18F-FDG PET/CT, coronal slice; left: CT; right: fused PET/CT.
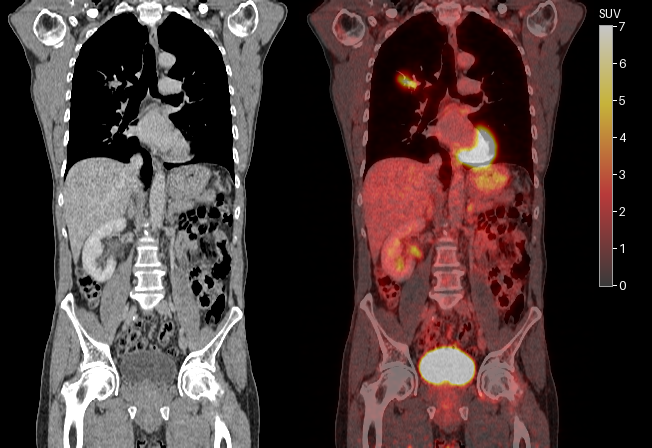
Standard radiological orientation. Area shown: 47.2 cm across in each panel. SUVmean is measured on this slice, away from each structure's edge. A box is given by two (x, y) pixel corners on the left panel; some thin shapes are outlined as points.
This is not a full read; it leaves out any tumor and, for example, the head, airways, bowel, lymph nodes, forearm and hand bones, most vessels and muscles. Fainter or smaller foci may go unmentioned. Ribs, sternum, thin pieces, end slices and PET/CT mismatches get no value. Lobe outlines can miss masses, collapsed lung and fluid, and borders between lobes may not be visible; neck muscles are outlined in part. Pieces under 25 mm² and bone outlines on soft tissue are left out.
The plane lies in the middle of the trunk.
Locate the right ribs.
At (115, 2)-(131, 12) and (86, 28)-(96, 36) and (75, 45)-(81, 50) and (70, 58)-(74, 66) and (67, 73)-(71, 81) and (65, 90)-(70, 98) and (64, 109)-(69, 121) and (64, 131)-(67, 145) and (61, 161)-(66, 175) and (58, 193)-(62, 203) and (62, 227)-(66, 235).
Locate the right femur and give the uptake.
At (61, 369)-(113, 447); mean SUV 0.6.
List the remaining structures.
Right iliac vein: (123, 306)-(135, 329)
Left femur: (183, 367)-(221, 402) and (214, 414)-(230, 447); mean SUV 0.7
Right gluteus minimus: (65, 324)-(81, 376); mean SUV 0.7
Left gluteus minimus: (220, 330)-(233, 374); mean SUV 0.5
Liver: (64, 157)-(137, 261); mean SUV 2.2
Left ischiopubic ramus: (161, 407)-(168, 419)
Left humerus: (227, 0)-(257, 36); mean SUV 0.5
Right scapula: (69, 15)-(76, 25) and (53, 41)-(62, 48)
Lower lobe of the right lung: (65, 105)-(151, 185) and (133, 120)-(137, 125); mean SUV 0.4, well below the liver
Left iliac vein: (156, 300)-(168, 316) and (178, 334)-(186, 350); mean SUV 1.5, below the liver
Left atrium: (136, 109)-(174, 149); mean SUV 1.9, similar to the liver
Portal or splenic vein: (171, 202)-(174, 205)
Left clavicle: (198, 4)-(206, 12)
Vertebrae (parts of 7 levels): (147, 2)-(153, 5) and (138, 4)-(160, 20) and (144, 21)-(155, 25) and (144, 223)-(147, 226) and (139, 231)-(153, 241) and (134, 246)-(160, 265) and (134, 270)-(163, 290) and (129, 292)-(163, 310); mean SUV 1.6
Left ribs: (166, 6)-(188, 16) and (204, 28)-(212, 35) and (218, 47)-(224, 53) and (225, 66)-(230, 76) and (228, 86)-(232, 95) and (230, 105)-(235, 115) and (232, 126)-(237, 138) and (232, 148)-(237, 162) and (235, 176)-(238, 186) and (235, 206)-(238, 216)
IVC: (127, 156)-(142, 188)
Spleen: (228, 199)-(229, 205)
Lower lobe of the left lung: (164, 107)-(233, 179); mean SUV 1.0, below the liver
Left adrenal: (167, 204)-(176, 224)
Pancreas: (172, 199)-(193, 213) and (195, 199)-(199, 201); mean SUV 2.0, similar to the liver
Right kidney: (82, 216)-(126, 280); mean SUV 2.5, similar to the liver
Bladder: (120, 352)-(175, 383); peak above the display maximum of SUV 7
Right clavicle: (87, 7)-(97, 18)
Left iliac bone and acetabulum: outline (232, 306) (237, 306) (240, 309) (240, 318) (228, 328) (219, 343) (213, 358) (213, 370) (195, 368) (189, 372) (184, 379) (180, 395) (178, 391) (178, 373) (185, 358) (190, 352) (202, 349) (223, 329); mean SUV 0.9
Upper lobe of the left lung: (157, 13)-(229, 121); mean SUV 0.4, well below the liver
Heart muscle: (167, 137)-(190, 160); above the display maximum of SUV 7
Right humerus: (33, 7)-(65, 46); mean SUV 0.7
Right iliac bone and acetabulum: outline (68, 292) (71, 292) (74, 312) (81, 325) (97, 341) (106, 343) (108, 347) (111, 363) (117, 375) (116, 395) (115, 390) (112, 389) (112, 382) (105, 374) (102, 372) (86, 372) (86, 369) (81, 366) (84, 363) (81, 339) (68, 311) (61, 306); mean SUV 0.8
Upper lobe of the right lung: (70, 15)-(147, 110); mean SUV 0.4 outside the focus, well below the liver
Left iliopsoas muscle: outline (175, 270) (179, 272) (193, 296) (198, 313) (199, 328) (204, 326) (212, 326) (214, 328) (227, 313) (222, 329) (205, 344) (193, 350) (189, 348) (173, 305) (171, 276) and (208, 407)-(213, 415); mean SUV 0.7
Right iliopsoas muscle: (75, 257)-(130, 340); mean SUV 0.7
Left gluteus medius: (231, 326)-(243, 372); mean SUV 0.5
Right ischiopubic ramus: (128, 407)-(135, 417)
Pulmonary artery: (159, 81)-(176, 91); mean SUV 1.7, below the liver
Right gluteus medius: (49, 311)-(69, 381); mean SUV 0.6
Stomach with its contents: (168, 165)-(210, 200); mean SUV 3.1, above the liver
Aorta: (149, 171)-(165, 226) and (159, 54)-(175, 66); mean SUV 1.8, below the liver
Left iliac artery: (168, 300)-(175, 312) and (178, 328)-(182, 333)
Right adrenal: (126, 204)-(132, 218)
On PET there is increased uptake at (99, 262)-(102, 267) and (112, 247)-(119, 254), in or next to the right kidney (brightest of these: SUV up to 4.8 here).
A focus of increased uptake lies at the edge of the upper lobe of the right lung, at (98, 75)-(117, 89); SUV up to 6.6 here.